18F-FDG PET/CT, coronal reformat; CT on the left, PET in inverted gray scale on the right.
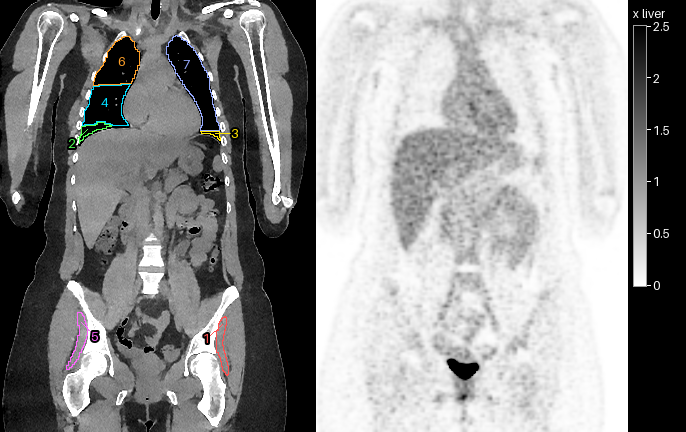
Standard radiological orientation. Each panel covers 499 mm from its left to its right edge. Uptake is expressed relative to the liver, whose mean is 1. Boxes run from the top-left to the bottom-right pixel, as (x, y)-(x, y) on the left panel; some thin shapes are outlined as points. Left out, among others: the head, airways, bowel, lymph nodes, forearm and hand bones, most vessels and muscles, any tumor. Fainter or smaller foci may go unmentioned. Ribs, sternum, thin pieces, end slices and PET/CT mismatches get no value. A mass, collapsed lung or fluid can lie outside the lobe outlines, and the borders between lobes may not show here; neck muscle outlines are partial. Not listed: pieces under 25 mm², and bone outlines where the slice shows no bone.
The plane lies in the middle of the trunk.
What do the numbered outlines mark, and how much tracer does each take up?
1: left gluteus minimus, mean uptake 0.2 times the liver's
2: right lower lobe
3: left lower lobe
4: right middle lobe, mean uptake 0.2 times the liver's
5: right gluteus minimus, mean uptake 0.2 times the liver's
6: right upper lobe, mean uptake 0.2 times the liver's
7: left upper lobe, mean uptake 0.2 times the liver's
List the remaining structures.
Liver: (75, 127)-(186, 247); here 1.0 times the whole liver's mean
Pancreas: (166, 170)-(186, 184) and (166, 189)-(172, 190); mean uptake 0.6 times the liver's
Spleen: (212, 156)-(221, 170)
Stomach: (179, 144)-(203, 174); mean uptake 0.7 times the liver's
Left thyroid lobe: (161, 0)-(167, 9)
Right thyroid lobe: (144, 0)-(151, 13)
Myocardium: outline (168, 90) (177, 90) (189, 96) (199, 111) (199, 116) (201, 117) (199, 129) (187, 138) (175, 138) (167, 135) (155, 124) (154, 104) (160, 119) (173, 132) (184, 134) (189, 132) (195, 124) (195, 114) (190, 102) (182, 96) (172, 96) (168, 93); mean uptake 1.0 times the liver's
Right atrium: (122, 81)-(152, 124); mean uptake 0.8 times the liver's
Left ventricle: (155, 91)-(195, 133); mean uptake 0.9 times the liver's
Right ventricle: (143, 111)-(160, 131)
Aorta: (143, 44)-(164, 94) and (152, 197)-(163, 236); mean uptake 0.8 times the liver's
Left iliac artery: (166, 281)-(168, 289)
Left iliac vein: (158, 278)-(168, 296) and (171, 306)-(181, 330); mean uptake 0.7 times the liver's
Right iliac vein: outline (138, 277) (142, 282) (140, 283) (140, 289) (135, 296) (131, 309) (122, 319) (122, 312) (129, 302) (134, 282); mean uptake 0.8 times the liver's
Inferior vena cava: (135, 191)-(146, 230); mean uptake 0.6 times the liver's
Portal and splenic vein: (136, 184)-(195, 188) and (126, 182)-(132, 188)
Pulmonary artery: (157, 60)-(174, 84); mean uptake 0.9 times the liver's
Left gluteus medius: (224, 301)-(242, 375); mean uptake 0.2 times the liver's
Right gluteus medius: (49, 290)-(76, 376); mean uptake 0.2 times the liver's
Left iliopsoas: (169, 255)-(221, 334); mean uptake 0.2 times the liver's
Right iliopsoas: (82, 242)-(135, 326); mean uptake 0.2 times the liver's
Left ilium and acetabulum: outline (230, 286) (234, 286) (237, 290) (237, 297) (221, 313) (213, 338) (215, 352) (214, 354) (199, 354) (194, 357) (189, 363) (188, 374) (185, 376) (184, 362) (193, 337) (207, 324) (218, 309) (224, 291); mean uptake 0.5 times the liver's
Left inferior pubic (ischiopubic) ramus: (166, 390)-(177, 402)
Right ilium and acetabulum: outline (69, 280) (74, 280) (78, 283) (90, 311) (104, 328) (104, 339) (111, 356) (111, 375) (102, 357) (97, 354) (87, 354) (84, 351) (88, 336) (87, 317) (79, 304) (79, 300) (66, 286); mean uptake 0.4 times the liver's
Right inferior pubic (ischiopubic) ramus: (116, 390)-(126, 404)
Left clavicle: (202, 2)-(224, 11) and (235, 0)-(242, 1)
Right clavicle: (93, 7)-(106, 15) and (135, 27)-(139, 31)
Left femur: (191, 352)-(224, 426); mean uptake 0.4 times the liver's
Right femur: (63, 351)-(106, 415); mean uptake 0.3 times the liver's
Left humerus: outline (250, 6) (257, 6) (265, 17) (262, 30) (263, 61) (265, 62) (265, 73) (268, 79) (271, 113) (277, 134) (280, 159) (280, 200) (277, 204) (274, 204) (272, 200) (275, 169) (268, 137) (264, 129) (257, 81) (255, 80) (255, 71) (253, 70) (252, 56) (250, 55) (250, 44) (243, 26) (239, 23) (240, 15); mean uptake 0.2 times the liver's
Right humerus: outline (48, 9) (57, 11) (61, 15) (62, 28) (51, 47) (50, 58) (43, 76) (36, 109) (28, 125) (30, 95) (32, 94) (32, 81) (34, 80) (39, 45) (37, 21) (42, 11) and (12, 191)-(18, 201); mean uptake 0.2 times the liver's
Left scapula: (224, 7)-(232, 16) and (249, 0)-(259, 5)
Right scapula: (70, 12)-(76, 20)
Vertebrae (parts of three levels): (147, 236)-(153, 239) and (140, 245)-(163, 265) and (140, 271)-(162, 292); mean uptake 0.7 times the liver's
Right ribs: (115, 31)-(125, 40) and (103, 52)-(107, 60) and (92, 71)-(95, 80) and (86, 90)-(90, 99) and (80, 109)-(83, 116) and (77, 121)-(81, 129) and (74, 135)-(79, 144) and (73, 154)-(76, 161) and (71, 176)-(74, 184) and (72, 201)-(75, 210) and (74, 226)-(75, 230)
Left ribs: (178, 31)-(189, 43) and (197, 52)-(203, 59) and (208, 71)-(212, 80) and (212, 90)-(215, 99) and (216, 107)-(218, 116) and (220, 122)-(224, 131) and (221, 136)-(225, 145) and (222, 154)-(226, 163) and (225, 177)-(228, 185) and (227, 204)-(229, 213)
There is also increased uptake at (146, 395)-(149, 399) (peak uptake 2.4 times the liver's mean), outside the named organs. Uptake is also increased at (131, 358)-(161, 379) (peak above 2.5 times the liver's mean, the top of the scale).